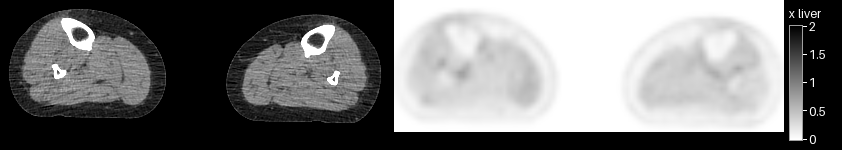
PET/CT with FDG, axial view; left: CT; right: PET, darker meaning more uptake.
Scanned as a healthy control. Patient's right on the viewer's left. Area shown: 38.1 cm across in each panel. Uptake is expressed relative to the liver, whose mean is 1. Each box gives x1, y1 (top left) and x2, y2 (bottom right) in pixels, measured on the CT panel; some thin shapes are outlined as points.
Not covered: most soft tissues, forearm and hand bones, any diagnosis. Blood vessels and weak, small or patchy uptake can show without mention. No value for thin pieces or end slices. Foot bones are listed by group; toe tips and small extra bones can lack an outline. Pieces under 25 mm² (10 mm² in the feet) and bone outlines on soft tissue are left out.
The slice passes through the lower legs.
Left fibula: x1=327 y1=71 x2=339 y2=85. The right fibula is at x1=52 y1=64 x2=65 y2=78. The left tibia is at x1=301 y1=24 x2=334 y2=57, mean uptake 0.2 times the liver's. Right tibia, x1=61 y1=17 x2=94 y2=50, mean uptake 0.2 times the liver's.